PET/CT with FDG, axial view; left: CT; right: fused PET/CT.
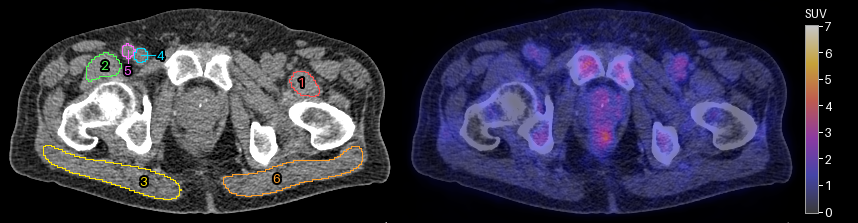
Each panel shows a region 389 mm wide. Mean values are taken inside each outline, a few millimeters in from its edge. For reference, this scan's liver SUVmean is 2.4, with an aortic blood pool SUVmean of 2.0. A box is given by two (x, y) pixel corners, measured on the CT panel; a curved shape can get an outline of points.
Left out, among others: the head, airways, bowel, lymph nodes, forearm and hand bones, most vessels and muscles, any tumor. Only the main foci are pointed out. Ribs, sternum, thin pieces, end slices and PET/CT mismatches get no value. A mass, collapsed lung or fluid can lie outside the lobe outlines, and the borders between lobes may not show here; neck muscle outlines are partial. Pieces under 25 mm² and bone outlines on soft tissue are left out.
The slice passes through the pelvis.
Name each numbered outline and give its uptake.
1: left iliopsoas muscle, mean SUV 1.0
2: right iliopsoas muscle, mean SUV 1.0
3: right gluteus maximus, mean SUV 0.8
4: right femoral vein
5: right femoral artery
6: left gluteus maximus, mean SUV 0.8
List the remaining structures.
Left femoral vein: (263, 57)-(270, 65)
Left ischium: (249, 122)-(276, 164); mean SUV 1.6
Left pubis: (205, 54)-(231, 90); mean SUV 2.1
Right acetabulum and ischium: (115, 96)-(150, 153); mean SUV 1.5
Right pubis: (165, 49)-(201, 84); mean SUV 2.4
Left femur: (288, 101)-(354, 149); mean SUV 0.7
Right femur: (58, 80)-(135, 150); mean SUV 0.7